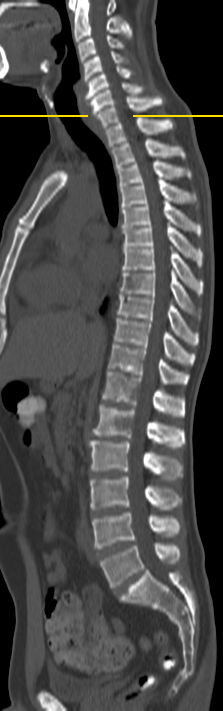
Sagittal CT along the spine; the yellow line, broken over the vertebra, marks the level of the next picture.
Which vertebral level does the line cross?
The slice is at C7.
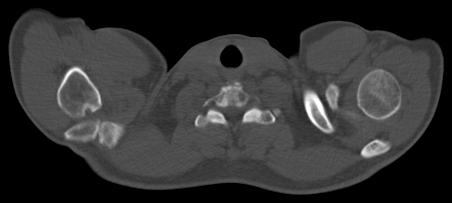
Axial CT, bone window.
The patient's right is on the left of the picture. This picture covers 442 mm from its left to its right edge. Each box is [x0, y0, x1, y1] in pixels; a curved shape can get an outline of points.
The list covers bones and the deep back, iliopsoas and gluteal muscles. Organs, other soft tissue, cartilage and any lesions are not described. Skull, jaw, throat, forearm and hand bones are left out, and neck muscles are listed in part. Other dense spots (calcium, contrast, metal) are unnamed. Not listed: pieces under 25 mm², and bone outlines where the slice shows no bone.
C7 vertebra at [203, 83, 250, 106] and [208, 110, 227, 126] and [243, 115, 253, 122]. Part of T1 at [245, 109, 274, 123] and [195, 115, 207, 126] and [212, 110, 222, 115]. Left 1st rib: [273, 109, 280, 114]. The left clavicle is at [303, 87, 333, 132]. Right clavicle at [98, 121, 126, 147]. Left humerus: [357, 69, 401, 120]. Right humerus at [57, 66, 101, 120]. Left scapula: outline 331,84 337,88 338,105 346,110 356,107 366,119 355,121 333,112 325,96 and [361, 139, 389, 158]. The right scapula is at [64, 119, 100, 142]. Left deep back muscles (part): [242, 126, 270, 155]. Right deep back muscles (part): [195, 126, 227, 151].